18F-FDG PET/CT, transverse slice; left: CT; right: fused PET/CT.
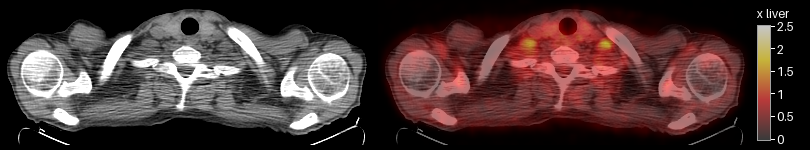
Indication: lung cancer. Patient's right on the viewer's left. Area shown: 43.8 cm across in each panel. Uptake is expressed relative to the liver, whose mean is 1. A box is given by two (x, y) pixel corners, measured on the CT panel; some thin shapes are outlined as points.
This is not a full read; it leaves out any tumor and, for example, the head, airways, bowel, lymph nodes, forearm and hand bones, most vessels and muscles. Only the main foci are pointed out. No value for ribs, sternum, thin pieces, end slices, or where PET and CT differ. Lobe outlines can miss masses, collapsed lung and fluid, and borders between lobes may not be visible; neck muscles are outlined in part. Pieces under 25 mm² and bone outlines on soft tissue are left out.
The slice passes through the thoracic inlet.
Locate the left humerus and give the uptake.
At (308, 53)-(348, 102); about 0.3 x liver.
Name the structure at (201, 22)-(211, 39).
Left lobe of the thyroid.
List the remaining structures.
Left scapula: (281, 68)-(316, 100) and (292, 113)-(317, 128); about 0.7 x liver
Left rib: (214, 66)-(238, 74)
Right scapula: (54, 72)-(91, 96) and (53, 108)-(77, 124); about 0.6 x liver
Left paraspinal muscles: (190, 81)-(213, 106); about 0.6 x liver
Right lobe of the thyroid: (167, 23)-(178, 35)
Vertebrae (parts of two levels): (172, 46)-(200, 62) and outline (164, 62) (173, 64) (177, 73) (185, 79) (199, 64) (214, 69) (218, 74) (214, 78) (202, 75) (195, 77) (188, 84) (183, 106) (179, 108) (177, 106) (183, 97) (181, 83) (173, 74) (153, 68) (156, 63)
Right clavicle: outline (126, 36) (129, 37) (128, 42) (108, 76) (102, 79) (105, 61) (111, 49) (116, 42)
Left clavicle: outline (230, 29) (238, 30) (249, 39) (262, 61) (261, 64) (231, 37)
Right rib: (133, 59)-(157, 66)
Right paraspinal muscles: (154, 77)-(177, 102); about 0.5 x liver
Right humerus: (21, 50)-(63, 97); about 0.3 x liver
A focus of increased uptake lies in the lower neck, left of the midline, next to the left clavicle, at (223, 40)-(232, 47); up to 1.8 x liver. Focal uptake in the lower neck, right of the midline, at (147, 40)-(156, 47): up to 1.6 x liver.